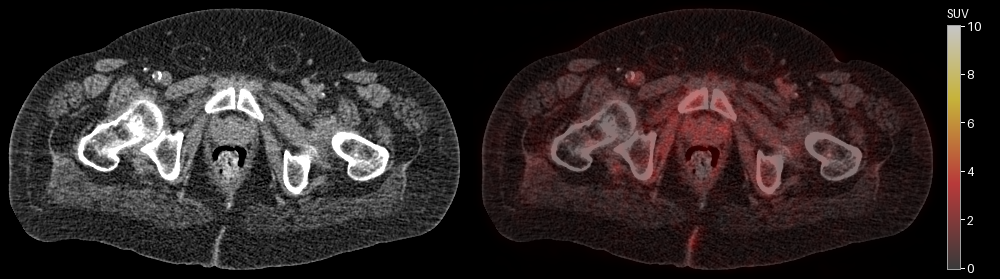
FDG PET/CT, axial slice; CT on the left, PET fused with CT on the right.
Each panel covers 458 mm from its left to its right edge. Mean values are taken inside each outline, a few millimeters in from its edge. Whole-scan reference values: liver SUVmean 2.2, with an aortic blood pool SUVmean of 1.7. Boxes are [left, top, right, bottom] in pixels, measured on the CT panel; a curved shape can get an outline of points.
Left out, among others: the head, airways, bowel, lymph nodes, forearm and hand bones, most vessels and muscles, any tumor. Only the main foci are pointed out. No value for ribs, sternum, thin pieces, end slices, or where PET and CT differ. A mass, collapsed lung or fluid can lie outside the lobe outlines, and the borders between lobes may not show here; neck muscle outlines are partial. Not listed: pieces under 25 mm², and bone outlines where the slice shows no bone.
Pelvic level.
| Structure | Location | Uptake |
|---|---|---|
| right femoral artery | [151, 71, 160, 80] | - |
| right femoral vein | [161, 72, 171, 84] | - |
| left gluteus maximus | [247, 180, 401, 234] | SUVmean about 0.5 |
| right gluteus maximus | [55, 168, 207, 228] | SUVmean about 0.5 |
| left iliopsoas | [339, 101, 360, 127] | SUVmean about 0.6 |
| right iliopsoas | [108, 77, 140, 107] | SUVmean about 0.8 |
| left ischium | [284, 151, 312, 194] | SUVmean about 1.3 |
| left hip bone | [238, 86, 263, 120] | SUVmean about 1.8 |
| right ischium | [141, 131, 183, 181] | SUVmean about 1.0 |
| right pubic bone | [205, 85, 234, 113] | SUVmean about 2.1 |
| left femur | [330, 131, 388, 180] | SUVmean about 0.6 |
| right femur | [78, 98, 162, 171] | SUVmean about 0.6 |